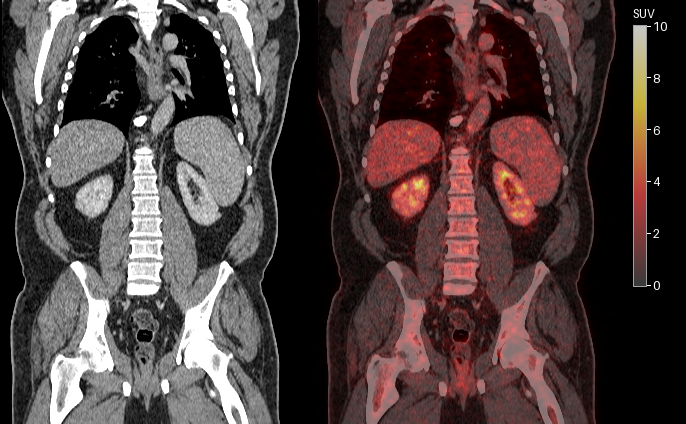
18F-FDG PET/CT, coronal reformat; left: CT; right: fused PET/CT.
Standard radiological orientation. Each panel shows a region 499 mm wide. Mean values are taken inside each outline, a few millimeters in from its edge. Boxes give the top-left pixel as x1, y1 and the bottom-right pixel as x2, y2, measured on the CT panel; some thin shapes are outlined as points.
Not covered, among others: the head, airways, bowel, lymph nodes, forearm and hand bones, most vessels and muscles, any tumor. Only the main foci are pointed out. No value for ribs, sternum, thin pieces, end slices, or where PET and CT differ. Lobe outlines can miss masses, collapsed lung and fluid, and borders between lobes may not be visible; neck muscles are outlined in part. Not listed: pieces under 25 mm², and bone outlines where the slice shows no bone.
The plane lies in the back part of the trunk.
The left kidney is at x1=176 y1=161 x2=220 y2=224, SUVmean 3.8, above the liver. Right kidney, x1=74 y1=176 x2=112 y2=217, SUVmean 4.1, above the liver. Liver x1=51 y1=120 x2=123 y2=187: SUVmean 2.7. The left lower lobe is at x1=172 y1=79 x2=234 y2=125, SUVmean 0.6, well below the liver. Right lower lobe x1=62 y1=68 x2=139 y2=136 and x1=129 y1=62 x2=133 y2=65: SUVmean 0.6, well below the liver. The left upper lobe is at x1=168 y1=13 x2=227 y2=91, SUVmean 0.7, well below the liver. Right upper lobe, x1=74 y1=17 x2=137 y2=78, SUVmean 0.8, well below the liver. Spleen, x1=173 y1=116 x2=243 y2=205, SUVmean 2.3, similar to the liver. The aorta is at x1=150 y1=94 x2=174 y2=136 and x1=162 y1=34 x2=177 y2=50, SUVmean 2.0, below the liver. Pulmonary artery, x1=169 y1=54 x2=185 y2=68, SUVmean 2.1, below the liver. The left gluteus medius is at x1=223 y1=276 x2=255 y2=344, SUVmean 0.6. Right gluteus medius, x1=38 y1=268 x2=78 y2=361, SUVmean 0.7. The left gluteus minimus is at x1=211 y1=296 x2=229 y2=346, SUVmean 0.8. Right gluteus minimus outline 82,302 86,308 86,322 81,339 71,350 64,354 59,354 74,333 77,310: SUVmean 1.0. Left iliopsoas, x1=160 y1=188 x2=217 y2=310, SUVmean 0.9. Right iliopsoas x1=85 y1=184 x2=131 y2=297: SUVmean 0.9. Left ilium and acetabulum, outline 222,261 225,261 232,271 218,289 210,310 207,327 212,334 212,339 210,342 196,340 190,344 187,350 182,353 180,363 177,363 176,356 183,330 185,329 185,315 214,286, SUVmean 1.7. The left inferior pubic (ischiopubic) ramus is at x1=160 y1=379 x2=168 y2=393. Left acetabulum at x1=185 y1=362 x2=189 y2=367. Right ilium and acetabulum outline 73,261 79,261 84,270 90,292 98,300 103,300 104,302 105,300 106,302 102,327 104,339 111,356 111,370 98,370 100,356 93,348 82,348 80,346 80,341 87,325 88,302 82,283 70,265: SUVmean 1.7. Right inferior pubic (ischiopubic) ramus at x1=122 y1=381 x2=129 y2=395. Sacrum, x1=127 y1=281 x2=157 y2=294, SUVmean 2.3. Left femur outline 199,338 212,341 218,351 221,351 226,356 231,355 226,364 225,374 240,400 247,423 229,423 219,392 210,375 201,367 190,367 187,363 185,359 186,345 190,341 198,340 and x1=211 y1=390 x2=213 y2=395: SUVmean 1.3. The right femur is at x1=50 y1=345 x2=100 y2=423, SUVmean 1.5. Left humerus: x1=242 y1=0 x2=248 y2=1. Left scapula, x1=217 y1=0 x2=251 y2=48 and x1=252 y1=56 x2=259 y2=93, SUVmean 1.1. Right scapula, outline 53,0 75,0 75,8 72,14 63,16 53,30 40,77 41,100 37,102 34,85 35,69 43,36 46,30 49,29 51,22 49,6, SUVmean 1.1. Vertebrae (parts of 10 levels) x1=124 y1=0 x2=156 y2=12 and x1=139 y1=13 x2=156 y2=25 and x1=143 y1=26 x2=153 y2=37 and x1=136 y1=148 x2=150 y2=153 and x1=133 y1=156 x2=154 y2=173 and x1=132 y1=176 x2=156 y2=192 and x1=132 y1=197 x2=158 y2=213 and x1=129 y1=218 x2=160 y2=235 and x1=129 y1=240 x2=162 y2=258 and x1=127 y1=263 x2=161 y2=280: SUVmean 2.7 outside the focus. The right ribs are at x1=115 y1=0 x2=123 y2=7 and x1=130 y1=11 x2=136 y2=18 and x1=91 y1=19 x2=100 y2=27 and x1=79 y1=32 x2=84 y2=40 and x1=73 y1=47 x2=78 y2=55 and x1=68 y1=62 x2=72 y2=68 and x1=65 y1=73 x2=70 y2=80 and x1=62 y1=84 x2=67 y2=93 and x1=58 y1=99 x2=62 y2=110 and x1=54 y1=126 x2=57 y2=136 and x1=46 y1=158 x2=50 y2=166 and x1=49 y1=193 x2=52 y2=202. Left ribs: x1=164 y1=0 x2=185 y2=10 and x1=157 y1=9 x2=159 y2=14 and x1=199 y1=17 x2=207 y2=23 and x1=213 y1=32 x2=218 y2=38 and x1=220 y1=45 x2=225 y2=53 and x1=224 y1=60 x2=229 y2=68 and x1=227 y1=75 x2=231 y2=82 and x1=229 y1=86 x2=234 y2=95 and x1=232 y1=105 x2=236 y2=115 and x1=238 y1=133 x2=242 y2=143 and x1=247 y1=167 x2=251 y2=175.
Increased uptake in or close to the left kidney lies at x1=181 y1=169 x2=196 y2=188, x1=193 y1=182 x2=207 y2=192 and x1=194 y1=210 x2=210 y2=219; highest among them: peak SUV 8.0 in this picture. On PET there is increased uptake at x1=79 y1=184 x2=91 y2=196, x1=90 y1=195 x2=103 y2=207 and x1=96 y1=178 x2=111 y2=194, in or next to the right kidney (brightest of these: peak SUV 8.3 in this picture).
There is a focus of increased uptake in the spine (peak SUV 4.8 in this picture), at x1=142 y1=169 x2=146 y2=172.